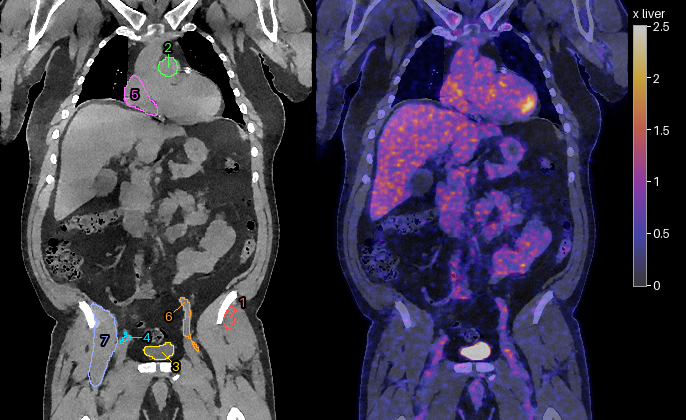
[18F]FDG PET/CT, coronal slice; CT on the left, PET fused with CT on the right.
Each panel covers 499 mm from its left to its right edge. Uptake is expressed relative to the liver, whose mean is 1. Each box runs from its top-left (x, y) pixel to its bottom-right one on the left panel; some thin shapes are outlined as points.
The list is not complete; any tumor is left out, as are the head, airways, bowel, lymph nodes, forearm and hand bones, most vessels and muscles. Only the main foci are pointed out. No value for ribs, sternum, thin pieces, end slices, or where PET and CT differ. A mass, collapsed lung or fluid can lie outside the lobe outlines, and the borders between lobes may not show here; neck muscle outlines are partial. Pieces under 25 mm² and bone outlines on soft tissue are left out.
The plane lies in the middle of the trunk.
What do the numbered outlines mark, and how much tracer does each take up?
1: left gluteus minimus, mean uptake 0.1 times the liver's
2: pulmonary artery, mean uptake 0.9 times the liver's
3: urinary bladder, peak above 2.5 times the liver's mean, the top of the scale
4: right external iliac or femoral artery
5: right atrium, mean uptake 1.2 times the liver's
6: left iliac artery, mean uptake 0.9 times the liver's
7: right iliopsoas, mean uptake 0.2 times the liver's
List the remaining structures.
Gallbladder: (93, 169) to (116, 194); mean uptake 0.2 times the liver's
Liver: (54, 104) to (182, 219); mean uptake on this slice 1.0 times the whole liver's mean
Right middle lobe: (77, 71) to (125, 101); mean uptake 0.2 times the liver's
Left upper lobe: outline (191, 30) (195, 30) (198, 34) (206, 37) (210, 42) (211, 48) (220, 57) (221, 63) (228, 74) (228, 83) (233, 91) (235, 103) (242, 112) (243, 120) (238, 121) (228, 115) (224, 115) (224, 91) (221, 86) (209, 75) (188, 63) (178, 39) (186, 31); mean uptake 0.2 times the liver's
Right upper lobe: (88, 35) to (126, 73); mean uptake 0.2 times the liver's
Pancreas: (131, 175) to (151, 214) and (169, 161) to (202, 175); mean uptake 0.7 times the liver's
Stomach: (184, 137) to (207, 163); mean uptake 0.6 times the liver's
Myocardium: outline (183, 74) (201, 74) (208, 77) (217, 86) (220, 103) (217, 113) (211, 118) (199, 121) (176, 121) (169, 118) (163, 104) (182, 115) (190, 116) (204, 114) (214, 104) (214, 92) (210, 86) (203, 80) (196, 78) (186, 81) (178, 93) (174, 93) (171, 88) (173, 81); mean uptake 0.9 times the liver's
Left ventricle: (163, 79) to (213, 115); mean uptake 0.9 times the liver's
Right ventricle: (157, 104) to (168, 118)
Right ventricular outflow tract at its junction with the pulmonary artery: (167, 72) to (177, 81)
Aorta: (135, 41) to (165, 98); mean uptake 0.9 times the liver's
Left external iliac or femoral vein: (183, 337) to (201, 369); mean uptake 1.0 times the liver's
Right external iliac or femoral vein: (116, 340) to (128, 365); mean uptake 1.0 times the liver's
Portal and splenic vein: (133, 169) to (148, 175) and (170, 172) to (179, 179) and (123, 146) to (130, 150)
Left gluteus medius: (230, 310) to (251, 343); mean uptake 0.2 times the liver's
Right gluteus minimus: (79, 316) to (84, 335)
Left iliopsoas: (196, 291) to (226, 381); mean uptake 0.2 times the liver's
Left ilium: outline (232, 291) (235, 292) (235, 298) (226, 307) (223, 318) (219, 323) (217, 320) (222, 302) (229, 292); mean uptake 0.6 times the liver's
Left pubic bone near the pubic tubercle: (160, 362) to (176, 370)
Right ilium: (79, 301) to (93, 326); mean uptake 0.4 times the liver's
Right pubic bone near the pubic tubercle: (138, 362) to (154, 371); mean uptake 0.7 times the liver's
Left clavicle: (166, 0) to (195, 28); mean uptake 0.6 times the liver's
Right clavicle: (109, 0) to (145, 29); mean uptake 0.6 times the liver's
Left femur: (227, 406) to (244, 419); mean uptake 0.2 times the liver's
Right femur: (81, 415) to (89, 419)
Left humerus: (257, 0) to (277, 41); mean uptake 0.3 times the liver's
Right humerus: (28, 0) to (62, 50); mean uptake 0.3 times the liver's
Sternum: (147, 25) to (152, 34)
Right ribs: (116, 26) to (137, 39) and (98, 40) to (104, 46) and (86, 57) to (93, 65) and (77, 77) to (83, 84) and (72, 96) to (78, 103) and (62, 110) to (67, 118) and (52, 130) to (58, 138) and (51, 154) to (55, 163) and (46, 175) to (52, 181)
Left ribs: (182, 22) to (195, 30) and (206, 35) to (213, 41) and (218, 54) to (225, 60) and (227, 70) to (234, 76) and (233, 89) to (238, 95) and (240, 104) to (246, 113) and (247, 122) to (253, 131) and (251, 147) to (256, 155) and (253, 171) to (257, 181)